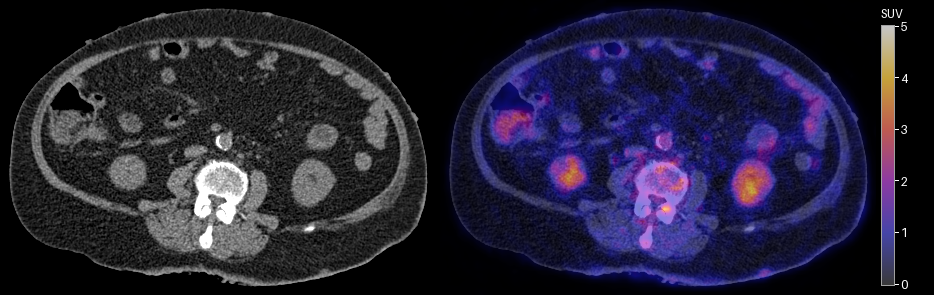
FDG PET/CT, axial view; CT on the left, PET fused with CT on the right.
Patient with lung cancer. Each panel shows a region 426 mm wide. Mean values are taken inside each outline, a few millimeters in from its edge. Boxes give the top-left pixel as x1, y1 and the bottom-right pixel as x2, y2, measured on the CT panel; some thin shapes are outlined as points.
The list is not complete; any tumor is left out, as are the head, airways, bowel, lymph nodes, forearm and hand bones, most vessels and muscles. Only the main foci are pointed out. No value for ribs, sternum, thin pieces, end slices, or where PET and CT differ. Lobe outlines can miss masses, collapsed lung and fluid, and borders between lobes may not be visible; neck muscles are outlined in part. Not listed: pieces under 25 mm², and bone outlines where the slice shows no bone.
Abdomen.
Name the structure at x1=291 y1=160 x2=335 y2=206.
Left kidney, mean SUV 2.7.
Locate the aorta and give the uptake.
At x1=216 y1=133 x2=232 y2=149; mean SUV 1.8.
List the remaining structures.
IVC: x1=185 y1=144 x2=205 y2=155
Vertebrae (parts of two levels): x1=194 y1=161 x2=247 y2=222 and x1=200 y1=206 x2=208 y2=215 and x1=217 y1=210 x2=224 y2=220 and x1=200 y1=226 x2=212 y2=248; mean SUV 1.8
Left psoas muscle: x1=245 y1=170 x2=265 y2=211; mean SUV 0.7
Left paraspinal muscles: x1=216 y1=220 x2=262 y2=257; mean SUV 1.0
Right paraspinal muscles: x1=149 y1=210 x2=201 y2=249; mean SUV 0.8
Right psoas muscle: x1=168 y1=164 x2=192 y2=197; mean SUV 1.0
Right kidney: x1=109 y1=155 x2=145 y2=189; mean SUV 2.5